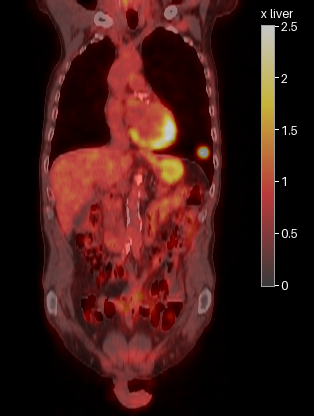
[18F]FDG PET/CT, coronal reformat; PET fused with CT.
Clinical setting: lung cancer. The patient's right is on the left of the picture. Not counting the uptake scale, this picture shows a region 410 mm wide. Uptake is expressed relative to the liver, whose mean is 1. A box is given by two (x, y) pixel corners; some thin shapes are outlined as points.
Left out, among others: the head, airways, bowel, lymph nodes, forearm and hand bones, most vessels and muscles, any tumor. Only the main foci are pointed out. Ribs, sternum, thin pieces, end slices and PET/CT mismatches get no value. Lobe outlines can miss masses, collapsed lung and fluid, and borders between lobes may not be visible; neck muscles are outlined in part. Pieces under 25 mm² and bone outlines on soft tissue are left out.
The plane lies in the middle of the trunk.
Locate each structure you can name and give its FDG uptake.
Gallbladder, (73, 203)-(89, 230), about 0.4 x liver. The liver is at (50, 147)-(132, 237), here 1.0 times the whole liver's mean. Lower lobe of the left lung outline (201, 128) (210, 128) (210, 137) (212, 138) (212, 180) (210, 180) (203, 166) (196, 159) (190, 159) (189, 155) (174, 155) (173, 152) (154, 152) (154, 150) (166, 150) (167, 147) (173, 147) (175, 141) (182, 141) (183, 138) (187, 137) (187, 134) (193, 134) (194, 131) (200, 131): about 0.2 x liver. Lower lobe of the right lung (49, 125)-(108, 168): about 0.2 x liver. Middle lobe of the right lung (52, 91)-(106, 143): about 0.2 x liver. Upper lobe of the left lung (142, 28)-(210, 140): about 0.2 x liver. The upper lobe of the right lung is at (60, 38)-(114, 96), about 0.2 x liver. Pancreas: (107, 200)-(116, 221) and (156, 185)-(168, 196). Stomach with its contents, (145, 156)-(183, 184), about 1.6 x liver. Left lobe of the thyroid: (139, 3)-(144, 27). Right lobe of the thyroid: (116, 3)-(127, 27). Heart muscle outline (154, 100) (168, 106) (176, 122) (175, 137) (167, 146) (143, 146) (142, 143) (137, 143) (133, 137) (132, 128) (136, 128) (139, 137) (146, 138) (147, 141) (161, 141) (162, 138) (167, 137) (169, 125) (166, 116) (161, 112) (160, 108) (155, 108) (154, 105) (151, 105): peak above the display maximum of 2.5 x liver. Left atrium (128, 100)-(148, 127): about 0.8 x liver. Right atrium, (104, 100)-(124, 133), about 0.8 x liver. Left ventricle, (137, 106)-(168, 140), about 1.1 x liver. Aorta, (109, 53)-(142, 96) and (126, 175)-(141, 243), about 0.8 x liver. The left common iliac artery is at (133, 247)-(138, 259). The right common iliac artery is at (121, 247)-(128, 259). The IVC is at (109, 131)-(129, 155) and (117, 216)-(124, 243) and (117, 178)-(122, 190) and (117, 200)-(120, 209), about 0.8 x liver. The portal or splenic vein is at (100, 185)-(105, 187). The pulmonary artery is at (128, 75)-(144, 87), about 0.9 x liver. Left iliopsoas muscle: (184, 310)-(196, 334). The left iliac bone is at (198, 288)-(210, 312), about 0.2 x liver. The right iliac bone is at (47, 291)-(56, 315). The left clavicle is at (165, 6)-(176, 18). Right clavicle: (95, 13)-(111, 27). Right ribs: (91, 34)-(101, 43) and (80, 47)-(85, 52) and (66, 63)-(69, 68) and (59, 75)-(64, 83) and (55, 94)-(59, 99) and (52, 109)-(56, 118) and (48, 128)-(53, 140) and (44, 156)-(48, 171) and (47, 188)-(53, 199). The left ribs are at (167, 25)-(177, 33) and (184, 38)-(192, 46) and (197, 53)-(202, 62) and (205, 69)-(208, 77) and (206, 88)-(210, 96) and (209, 106)-(213, 115) and (211, 128)-(215, 140) and (213, 156)-(218, 168) and (210, 185)-(214, 196).
A focus of increased uptake lies in the left lung field, in or next to the lower lobe of the left lung, at (197, 147)-(208, 159); peak above the display maximum of 2.5 x liver.